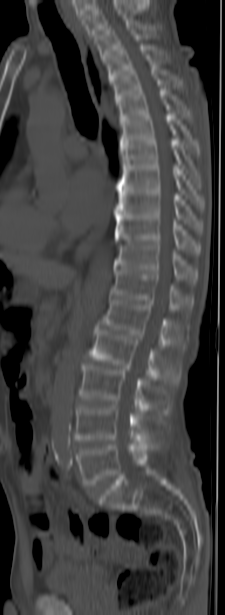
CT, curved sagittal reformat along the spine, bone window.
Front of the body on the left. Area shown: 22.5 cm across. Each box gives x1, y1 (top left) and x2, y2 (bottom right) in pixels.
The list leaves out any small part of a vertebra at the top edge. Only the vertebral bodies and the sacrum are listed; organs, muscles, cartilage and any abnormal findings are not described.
C7 at x1=75 y1=0 x2=95 y2=14 (cut by the top edge). T1 at x1=85 y1=10 x2=107 y2=34. The T2 vertebra is at x1=95 y1=30 x2=120 y2=54. T3 at x1=108 y1=50 x2=130 y2=74. T4 at x1=114 y1=74 x2=138 y2=99. T5 at x1=118 y1=95 x2=147 y2=119. The T6 vertebra is at x1=123 y1=118 x2=154 y2=139. T7 at x1=125 y1=143 x2=157 y2=164. The T8 vertebra is at x1=123 y1=165 x2=160 y2=189. T9: x1=123 y1=190 x2=160 y2=214. The T10 vertebra is at x1=121 y1=215 x2=160 y2=239. T11 at x1=120 y1=245 x2=158 y2=269. T12: x1=116 y1=275 x2=155 y2=299. L1 at x1=109 y1=300 x2=149 y2=334. The L2 vertebra is at x1=93 y1=330 x2=135 y2=365. The L3 vertebra is at x1=81 y1=365 x2=124 y2=399. L4: x1=76 y1=405 x2=117 y2=439. L5 at x1=77 y1=445 x2=120 y2=484. The sacrum and coccyx are at x1=98 y1=470 x2=201 y2=604.